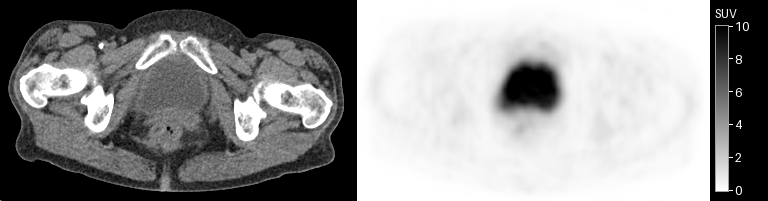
[18F]FDG PET/CT, axial slice; left: CT; right: PET, darker meaning more uptake.
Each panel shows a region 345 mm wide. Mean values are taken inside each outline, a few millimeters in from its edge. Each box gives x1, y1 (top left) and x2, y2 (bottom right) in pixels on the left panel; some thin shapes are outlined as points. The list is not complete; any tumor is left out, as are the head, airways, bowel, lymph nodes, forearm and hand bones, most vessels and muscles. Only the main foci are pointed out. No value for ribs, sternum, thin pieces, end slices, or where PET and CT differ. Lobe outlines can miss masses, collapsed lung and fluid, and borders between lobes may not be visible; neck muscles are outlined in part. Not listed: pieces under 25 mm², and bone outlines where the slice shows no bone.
Pelvis.
[{"structure": "urinary bladder", "location": "x1=134 y1=52 x2=208 y2=110", "uptake": "peak above SUV 10, the top of the scale"}, {"structure": "right femoral artery", "location": "x1=99 y1=42 x2=106 y2=48"}, {"structure": "left femoral vein", "location": "x1=244 y1=52 x2=252 y2=60"}, {"structure": "left gluteus maximus", "location": "x1=182 y1=132 x2=313 y2=182", "uptake": "SUVmean 0.5"}, {"structure": "right gluteus maximus", "location": "outline 33,112 63,119 102,146 140,158 149,166 149,177 136,178 108,171 40,145 31,126", "uptake": "SUVmean 0.5"}, {"structure": "left iliopsoas", "location": "x1=261 y1=56 x2=295 y2=78", "uptake": "SUVmean 0.8"}, {"structure": "right iliopsoas", "location": "x1=67 y1=44 x2=95 y2=63", "uptake": "SUVmean 0.8"}, {"structure": "left ischium", "location": "x1=234 y1=99 x2=264 y2=140", "uptake": "SUVmean 0.9"}, {"structure": "left pubic bone", "location": "x1=181 y1=36 x2=216 y2=74", "uptake": "SUVmean 1.8"}, {"structure": "right ischium", "location": "x1=84 y1=93 x2=113 y2=132", "uptake": "SUVmean 1.1"}, {"structure": "right pubic bone", "location": "x1=136 y1=35 x2=173 y2=69", "uptake": "SUVmean 1.6"}, {"structure": "left femur", "location": "x1=253 y1=80 x2=331 y2=128", "uptake": "SUVmean 0.5"}, {"structure": "right femur", "location": "x1=20 y1=64 x2=97 y2=107", "uptake": "SUVmean 0.4"}]